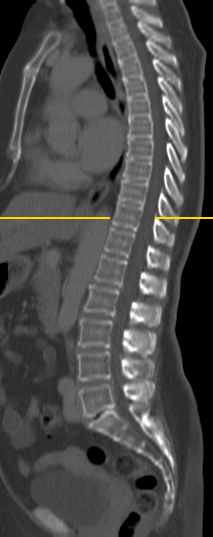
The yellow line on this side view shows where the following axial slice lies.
The line crosses the T11 vertebral body.
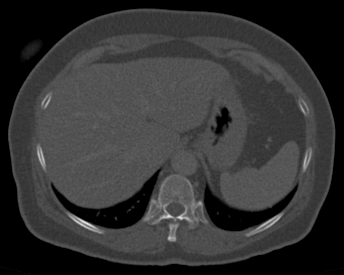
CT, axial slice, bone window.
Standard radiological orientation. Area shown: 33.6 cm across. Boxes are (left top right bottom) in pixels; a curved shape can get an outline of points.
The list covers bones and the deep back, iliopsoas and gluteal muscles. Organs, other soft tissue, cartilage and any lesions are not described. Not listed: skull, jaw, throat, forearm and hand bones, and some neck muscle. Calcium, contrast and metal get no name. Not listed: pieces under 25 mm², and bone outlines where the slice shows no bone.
Labeled structures:
- Part of T10: (168 223 177 240)
- T11 vertebra: (148 175 197 228)
- Left 8th rib: (299 99 309 115)
- Left 9th rib: (302 149 310 172)
- Left 10th rib: (245 213 281 235)
- Left 11th rib: (195 202 206 222)
- Right 8th rib: (40 93 50 109)
- Right 9th rib: (37 145 45 171)
- Right 10th rib: (68 213 104 232)
- Right 11th rib: (143 201 156 220)
- Left deep back muscles: (177 226 229 251)
- Right deep back muscles: (117 224 167 249)